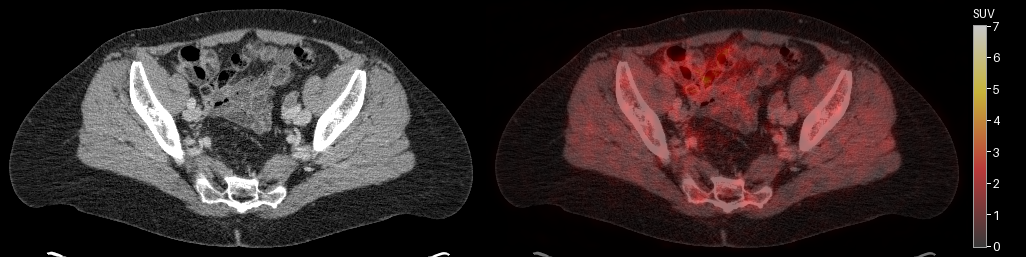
[18F]FDG PET/CT, axial view; CT on the left, PET fused with CT on the right.
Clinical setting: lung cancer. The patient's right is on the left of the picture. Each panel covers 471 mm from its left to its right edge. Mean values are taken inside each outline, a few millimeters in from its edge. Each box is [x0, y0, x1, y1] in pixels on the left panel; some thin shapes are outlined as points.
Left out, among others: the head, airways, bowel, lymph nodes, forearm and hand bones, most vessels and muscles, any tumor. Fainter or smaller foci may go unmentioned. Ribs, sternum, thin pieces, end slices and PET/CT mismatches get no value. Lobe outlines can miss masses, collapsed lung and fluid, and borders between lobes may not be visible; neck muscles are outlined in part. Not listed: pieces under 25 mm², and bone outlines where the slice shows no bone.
The slice passes through the pelvis.
Anatomy and uptake:
- Left iliac artery: [285, 103, 301, 116]
- Right iliac artery: [187, 97, 196, 108]
- Left iliac vein: [293, 110, 310, 124]
- Right iliac vein: [184, 109, 200, 120]
- Left gluteus maximus: outline 394,145 401,145 410,156 410,164 404,171 333,189 295,211 285,211 284,199 288,193 311,176 368,150 387,149; SUVmean 0.9
- Right gluteus maximus: outline 87,135 119,142 139,155 163,164 195,190 203,208 191,208 152,183 91,160 84,152; SUVmean 0.9
- Left gluteus medius: outline 385,76 392,78 397,85 406,109 398,137 383,148 361,149 344,157 328,158 381,106; SUVmean 1.2
- Right gluteus medius: [84, 67, 159, 152]; SUVmean 1.1
- Left gluteus minimus: outline 373,73 384,76 377,108 358,126 345,132 367,100 368,79; SUVmean 1.0
- Right gluteus minimus: outline 119,62 126,65 127,94 146,128 142,128 128,114 117,98 114,67; SUVmean 0.8
- Left iliopsoas: [302, 58, 361, 112]; SUVmean 1.3
- Right iliopsoas: [136, 52, 187, 112]; SUVmean 1.1
- Left ilium: [313, 70, 366, 152]; SUVmean 1.7
- Right ilium: outline 133,61 141,64 153,95 172,118 184,150 184,161 176,160 164,151 131,101 130,69; SUVmean 1.4
- Sacrum: [196, 170, 286, 212]; SUVmean 1.4